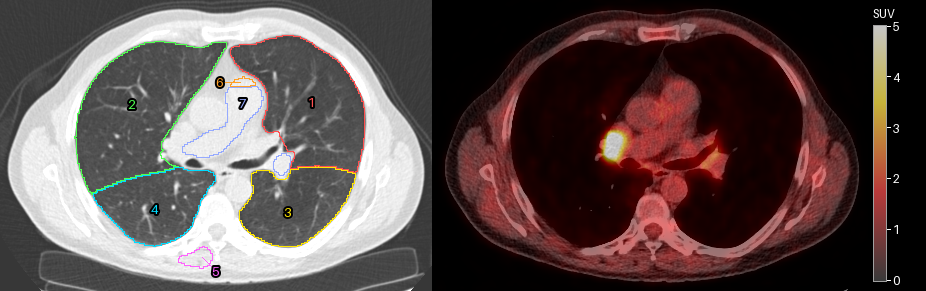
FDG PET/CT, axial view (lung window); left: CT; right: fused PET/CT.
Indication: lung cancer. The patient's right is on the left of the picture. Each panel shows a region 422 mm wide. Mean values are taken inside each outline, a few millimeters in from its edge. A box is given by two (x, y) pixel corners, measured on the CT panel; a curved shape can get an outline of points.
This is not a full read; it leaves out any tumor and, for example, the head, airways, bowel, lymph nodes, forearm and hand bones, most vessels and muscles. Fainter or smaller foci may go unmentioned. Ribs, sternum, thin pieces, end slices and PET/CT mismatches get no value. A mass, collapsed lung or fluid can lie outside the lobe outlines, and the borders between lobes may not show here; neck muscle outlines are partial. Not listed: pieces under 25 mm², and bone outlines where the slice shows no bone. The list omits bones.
Thoracic level.
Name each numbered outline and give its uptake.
1: left upper lobe, SUVmean about 0.3
2: right upper lobe, SUVmean about 0.3
3: left lower lobe, SUVmean about 0.3
4: right lower lobe, SUVmean about 0.4
5: right deep back muscles, SUVmean about 1.0
6: right ventricular outflow tract at its junction with the pulmonary artery
7: pulmonary artery, SUVmean about 1.4
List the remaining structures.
Aorta: (190, 96)-(224, 128) and (225, 175)-(250, 203); SUVmean about 1.3
Left deep back muscles: (222, 247)-(261, 268); SUVmean about 1.1
A focus of increased uptake lies in the chest, right of the midline, next to the right upper lobe and the pulmonary artery, at (166, 130)-(190, 162); peak over SUV 5, where the scale ends.